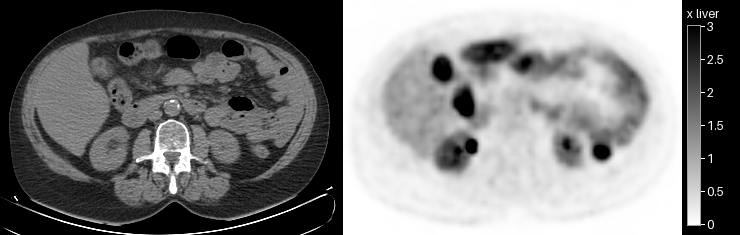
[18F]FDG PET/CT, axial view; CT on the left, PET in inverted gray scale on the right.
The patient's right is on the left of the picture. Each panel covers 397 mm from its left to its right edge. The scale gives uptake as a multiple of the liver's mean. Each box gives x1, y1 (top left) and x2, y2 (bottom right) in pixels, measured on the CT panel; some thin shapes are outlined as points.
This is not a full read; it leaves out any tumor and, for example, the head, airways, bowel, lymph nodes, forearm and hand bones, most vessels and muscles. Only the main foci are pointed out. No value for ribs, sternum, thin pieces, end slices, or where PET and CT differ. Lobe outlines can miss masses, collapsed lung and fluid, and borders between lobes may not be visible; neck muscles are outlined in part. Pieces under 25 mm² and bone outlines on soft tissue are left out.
Abdominal level.
[{"structure": "left kidney", "location": "x1=209 y1=130 x2=240 y2=163", "uptake": "about 1.8 x liver"}, {"structure": "right kidney", "location": "x1=89 y1=126 x2=127 y2=170", "uptake": "about 2.1 x liver"}, {"structure": "liver", "location": "x1=36 y1=43 x2=109 y2=156", "uptake": "mean uptake on this slice 1.1 times the whole liver's mean"}, {"structure": "pancreas", "location": "x1=148 y1=95 x2=158 y2=99"}, {"structure": "aorta", "location": "x1=164 y1=100 x2=179 y2=116", "uptake": "about 0.9 x liver"}, {"structure": "IVC", "location": "x1=148 y1=109 x2=161 y2=120"}, {"structure": "left paraspinal muscles", "location": "x1=179 y1=166 x2=225 y2=200", "uptake": "about 0.3 x liver"}, {"structure": "right paraspinal muscles", "location": "x1=117 y1=168 x2=165 y2=203", "uptake": "about 0.4 x liver"}, {"structure": "left psoas muscle", "location": "x1=192 y1=127 x2=207 y2=156", "uptake": "about 0.3 x liver"}, {"structure": "right psoas muscle", "location": "x1=133 y1=130 x2=150 y2=156", "uptake": "about 0.4 x liver"}, {"structure": "vertebrae (parts of two levels)", "location": "x1=136 y1=120 x2=200 y2=171 and x1=175 y1=163 x2=185 y2=172 and x1=159 y1=164 x2=168 y2=173 and x1=169 y1=177 x2=176 y2=193", "uptake": "about 0.6 x liver"}]
On PET there is increased uptake at x1=218 y1=137 x2=234 y2=152, in or next to the left kidney (peak above the display maximum of 3 x liver). On PET there is increased uptake at x1=96 y1=137 x2=134 y2=167, in or next to the right kidney (peak above the display maximum of 3 x liver).
There is increased uptake outside the named organs at x1=122 y1=41 x2=170 y2=62 and x1=284 y1=72 x2=292 y2=84 (brightest of these: peak above the display maximum of 3 x liver). Uptake is also increased at x1=109 y1=86 x2=131 y2=118, x1=89 y1=56 x2=110 y2=82, x1=250 y1=141 x2=267 y2=159 and x1=174 y1=55 x2=192 y2=72 (brightest of these: peak above the display maximum of 3 x liver).